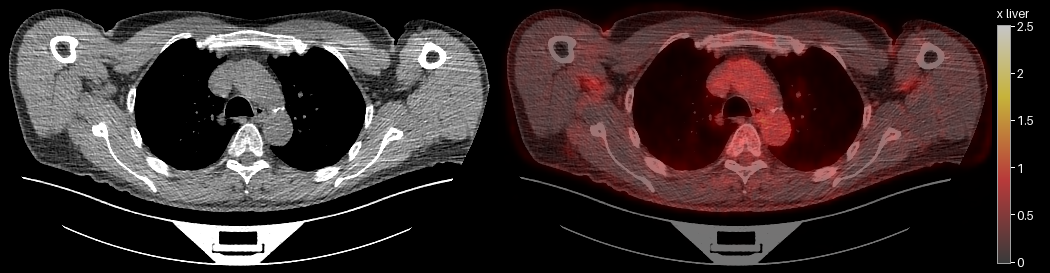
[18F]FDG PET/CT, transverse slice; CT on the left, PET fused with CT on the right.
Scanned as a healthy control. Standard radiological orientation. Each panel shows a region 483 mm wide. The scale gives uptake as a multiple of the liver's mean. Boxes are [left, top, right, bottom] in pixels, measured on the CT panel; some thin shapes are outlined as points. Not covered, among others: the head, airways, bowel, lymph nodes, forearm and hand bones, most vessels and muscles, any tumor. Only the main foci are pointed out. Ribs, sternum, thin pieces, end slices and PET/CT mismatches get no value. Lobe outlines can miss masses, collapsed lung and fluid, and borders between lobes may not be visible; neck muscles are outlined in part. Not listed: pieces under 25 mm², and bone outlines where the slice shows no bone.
Thoracic level.
The left lower lobe is at [272, 146, 325, 169]. Right lower lobe at [192, 153, 220, 168]. Left upper lobe, [272, 51, 363, 165], mean uptake 0.2 times the liver's. Right upper lobe [135, 41, 239, 168]: mean uptake 0.2 times the liver's. Aorta [235, 61, 293, 143]: mean uptake 0.8 times the liver's. The left deep back muscles are at [253, 170, 287, 194], mean uptake 0.4 times the liver's. Right deep back muscles, [210, 172, 241, 194], mean uptake 0.5 times the liver's. The left humerus is at [418, 42, 446, 69], mean uptake 0.2 times the liver's. The right humerus is at [50, 35, 77, 62], mean uptake 0.1 times the liver's. Left scapula: outline 391,128 401,131 401,136 389,141 377,158 359,174 335,185 338,177 355,174 373,159 385,134. The right scapula is at outline 101,122 105,125 109,144 115,156 136,174 148,178 155,190 121,165 110,152 106,141 93,133 92,127. The sternum is at [216, 30, 283, 50]. Vertebra [230, 124, 262, 155] and outline 230,161 231,164 239,164 243,167 264,161 269,166 254,172 246,181 238,171 226,166: mean uptake 0.7 times the liver's. The right ribs are at [162, 33, 189, 51] and [128, 90, 135, 111] and [131, 129, 141, 146] and [148, 158, 167, 175]. Left ribs: [298, 44, 305, 52] and [327, 47, 347, 67] and [365, 107, 372, 126] and [350, 142, 359, 160] and [314, 169, 336, 180].